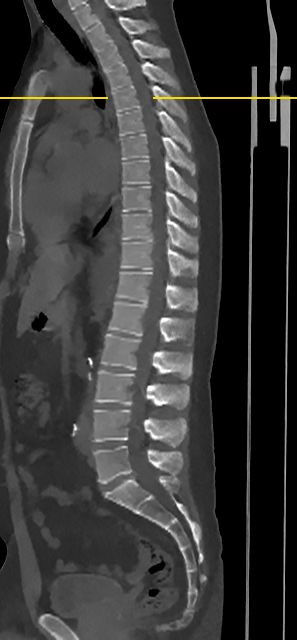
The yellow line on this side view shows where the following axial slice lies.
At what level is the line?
Level: T5.
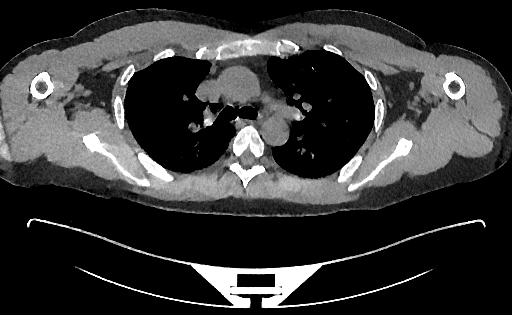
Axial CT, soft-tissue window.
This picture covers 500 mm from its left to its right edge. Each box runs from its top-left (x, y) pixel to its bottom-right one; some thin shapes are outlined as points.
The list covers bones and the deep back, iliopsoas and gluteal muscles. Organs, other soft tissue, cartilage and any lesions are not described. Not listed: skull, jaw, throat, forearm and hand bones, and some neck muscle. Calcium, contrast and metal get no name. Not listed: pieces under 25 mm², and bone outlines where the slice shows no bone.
On this slice:
- T5 vertebra: (232, 128) to (263, 156) and outline (232, 164) (238, 166) (244, 172) (251, 171) (253, 168) (263, 168) (264, 171) (252, 177) (244, 188) (238, 175) (230, 170)
- Left 1st rib: (278, 42) to (298, 50)
- Left 2nd rib: (324, 46) to (340, 54)
- Left 3rd rib: (365, 72) to (376, 89)
- Left 4th rib: (375, 101) to (382, 131)
- Left 5th rib: (338, 156) to (360, 182)
- Right 1st rib: (195, 48) to (206, 58)
- Right 2nd rib: (154, 50) to (173, 60)
- Right 3rd rib: (121, 66) to (134, 85)
- Right 4th rib: (115, 96) to (123, 128)
- Right 5th rib: outline (140, 153) (162, 167) (173, 179) (161, 179) (159, 175) (149, 171) (138, 157)
- Sternum: (217, 39) to (279, 58)
- Left humerus: (444, 72) to (466, 99)
- Right humerus: (30, 72) to (52, 99)
- Left scapula: outline (402, 138) (412, 143) (409, 153) (391, 160) (372, 179) (350, 190) (351, 184) (360, 183) (386, 161)
- Right scapula: outline (90, 134) (97, 137) (103, 148) (130, 175) (145, 178) (148, 185) (141, 185) (129, 179) (111, 159) (90, 151) (83, 140)
- Left deep back muscles: (249, 175) to (287, 197)
- Right deep back muscles: (206, 173) to (240, 194)